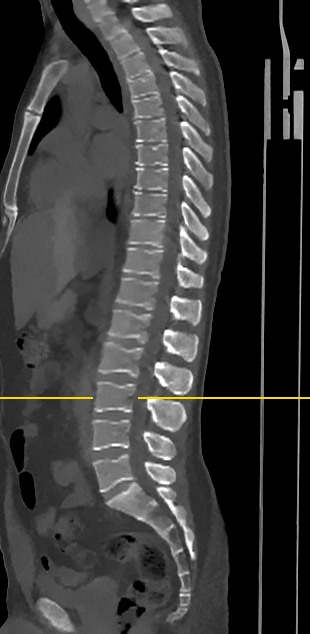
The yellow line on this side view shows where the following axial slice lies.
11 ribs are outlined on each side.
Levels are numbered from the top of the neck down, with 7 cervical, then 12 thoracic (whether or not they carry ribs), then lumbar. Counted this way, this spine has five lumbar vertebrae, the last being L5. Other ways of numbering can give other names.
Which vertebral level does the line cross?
The line runs through the body of L3.
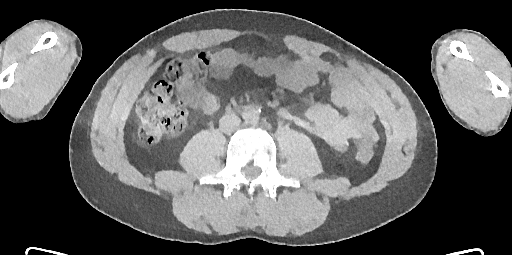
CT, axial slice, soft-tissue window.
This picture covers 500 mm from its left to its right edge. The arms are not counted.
Body composition at L3:
Subcutaneous fat: 157 cm²
Skeletal muscle: 190 cm², mean density 51 HU
Visceral fat: 96 cm², mean density -78 HU